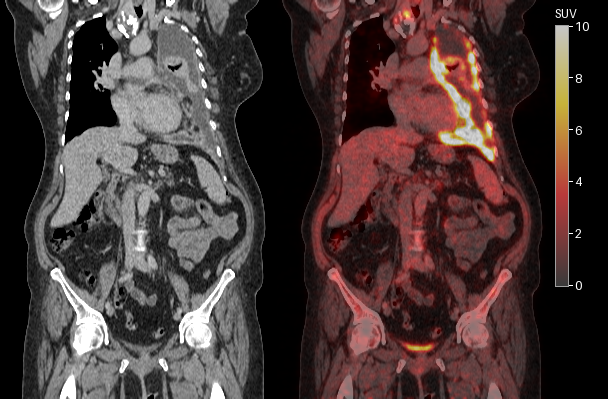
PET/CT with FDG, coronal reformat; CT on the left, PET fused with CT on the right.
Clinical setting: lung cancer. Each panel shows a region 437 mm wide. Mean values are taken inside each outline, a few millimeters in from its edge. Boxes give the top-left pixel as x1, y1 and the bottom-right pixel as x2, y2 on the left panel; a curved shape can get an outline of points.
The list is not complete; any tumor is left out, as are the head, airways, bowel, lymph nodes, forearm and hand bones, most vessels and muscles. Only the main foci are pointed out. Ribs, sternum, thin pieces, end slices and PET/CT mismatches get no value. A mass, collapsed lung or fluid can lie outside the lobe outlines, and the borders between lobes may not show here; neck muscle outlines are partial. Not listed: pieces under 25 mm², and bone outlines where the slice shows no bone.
The plane lies in the middle of the trunk.
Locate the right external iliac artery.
At x1=105 y1=302 x2=109 y2=308.
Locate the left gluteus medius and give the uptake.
At x1=228 y1=290 x2=240 y2=319; SUVmean 0.8.
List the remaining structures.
Left thyroid lobe: x1=143 y1=0 x2=146 y2=16
Pancreas: x1=166 y1=180 x2=173 y2=184
Left common iliac vein: x1=136 y1=259 x2=150 y2=272
Right iliac artery: x1=118 y1=272 x2=131 y2=282
Urinary bladder: x1=122 y1=341 x2=158 y2=351; peak SUV 8.1 in this picture
Right middle lobe: x1=68 y1=79 x2=109 y2=119; SUVmean 0.8
Vertebra: x1=137 y1=230 x2=144 y2=250
Right iliopsoas: outline 110,262 114,266 113,282 107,295 104,296 101,308 94,310 75,293 67,281 71,281 77,287 92,292 96,289 103,266 and x1=77 y1=360 x2=81 y2=366; SUVmean 1.3
Inferior vena cava: x1=122 y1=182 x2=134 y2=252 and x1=119 y1=120 x2=137 y2=132; SUVmean 1.6
Spleen: x1=190 y1=155 x2=224 y2=203; SUVmean 2.7
Left iliopsoas: x1=171 y1=273 x2=219 y2=312 and x1=204 y1=339 x2=215 y2=366; SUVmean 1.3
Right thyroid lobe: x1=125 y1=0 x2=132 y2=10
Left adrenal gland: x1=159 y1=180 x2=162 y2=184
Left femur: x1=185 y1=322 x2=210 y2=347 and x1=210 y1=382 x2=224 y2=398; SUVmean 1.5
Right atrium: x1=112 y1=94 x2=139 y2=123; SUVmean 1.6
Right ribs: x1=93 y1=13 x2=101 y2=18 and x1=76 y1=21 x2=83 y2=25 and x1=68 y1=30 x2=73 y2=36 and x1=67 y1=41 x2=71 y2=48 and x1=67 y1=56 x2=71 y2=63 and x1=66 y1=73 x2=70 y2=81 and x1=65 y1=92 x2=68 y2=100 and x1=65 y1=112 x2=67 y2=121 and x1=62 y1=135 x2=64 y2=143 and x1=60 y1=165 x2=62 y2=171
Left inferior pubic (ischiopubic) ramus: x1=159 y1=358 x2=167 y2=370
Right inferior pubic (ischiopubic) ramus: x1=119 y1=360 x2=127 y2=372
Myocardium: outline 155,92 168,92 175,97 181,109 181,123 172,132 154,132 145,128 142,123 143,116 151,126 168,127 174,123 176,112 171,101 167,98 154,96; SUVmean 2.8
Right ilium and acetabulum: outline 53,268 59,268 62,278 80,300 100,313 106,326 107,344 104,344 104,337 94,327 90,325 78,327 76,311 73,305 69,301 62,285 52,278 50,274; SUVmean 2.2
Left ilium and acetabulum: outline 227,268 232,270 234,276 221,290 217,301 211,307 207,321 193,323 183,333 183,340 180,342 179,324 182,318 186,313 198,309 210,297 218,286 222,273; SUVmean 2.3
Right iliac vein: x1=107 y1=307 x2=113 y2=316
Right clavicle: x1=88 y1=0 x2=96 y2=5
Right humerus: x1=37 y1=0 x2=62 y2=10; SUVmean 1.2
Pulmonary artery: x1=120 y1=58 x2=150 y2=76; SUVmean 1.6
Left ribs: x1=164 y1=17 x2=172 y2=23 and x1=181 y1=26 x2=187 y2=31 and x1=192 y1=36 x2=196 y2=42 and x1=196 y1=49 x2=200 y2=55 and x1=199 y1=62 x2=203 y2=70 and x1=201 y1=79 x2=205 y2=87 and x1=205 y1=99 x2=209 y2=108 and x1=210 y1=120 x2=215 y2=128 and x1=218 y1=148 x2=219 y2=156
Left upper lobe: x1=170 y1=62 x2=181 y2=70
Left external iliac vein: x1=173 y1=311 x2=180 y2=319
Left clavicle: x1=166 y1=0 x2=173 y2=5
Aorta: x1=129 y1=36 x2=150 y2=55 and x1=136 y1=189 x2=149 y2=216; SUVmean 1.8
Left ventricle: x1=144 y1=96 x2=175 y2=126; SUVmean 2.3
Right gluteus minimus: x1=55 y1=281 x2=71 y2=327; SUVmean 0.9
Right upper lobe: x1=70 y1=17 x2=116 y2=81; SUVmean 0.6
Left external iliac artery: x1=177 y1=307 x2=181 y2=312
Left atrium: x1=122 y1=84 x2=143 y2=96 and x1=140 y1=94 x2=151 y2=115
Right gluteus medius: x1=43 y1=287 x2=57 y2=325; SUVmean 0.9
Right lower lobe: x1=65 y1=105 x2=115 y2=141; SUVmean 0.3
Left common iliac artery: x1=148 y1=255 x2=157 y2=269
Gallbladder: x1=104 y1=174 x2=107 y2=179
Liver: x1=51 y1=127 x2=145 y2=228; SUVmean 2.1
Right scapula: x1=49 y1=9 x2=60 y2=18
Left gluteus minimus: x1=214 y1=287 x2=231 y2=327; SUVmean 1.0
Right femur: x1=73 y1=322 x2=102 y2=355 and x1=60 y1=373 x2=75 y2=398; SUVmean 1.6
Right common iliac vein: x1=124 y1=255 x2=134 y2=269; SUVmean 2.0
Portal and splenic vein: outline 101,157 112,157 121,165 130,167 133,170 133,173 124,173 123,171 114,168 109,162 102,160 and x1=158 y1=169 x2=165 y2=175; SUVmean 1.6
Stomach: x1=151 y1=144 x2=177 y2=164; SUVmean 2.2; in or next to it: peak above SUV 10, the top of the scale
Increased uptake in the chest, left of the midline covers x1=151 y1=36 x2=217 y2=160 (peak above SUV 10, the top of the scale). There is a focus of increased uptake in the lower neck or upper chest, near the midline, next to the right thyroid lobe (peak SUV 7.6 in this picture), at x1=116 y1=7 x2=134 y2=23.